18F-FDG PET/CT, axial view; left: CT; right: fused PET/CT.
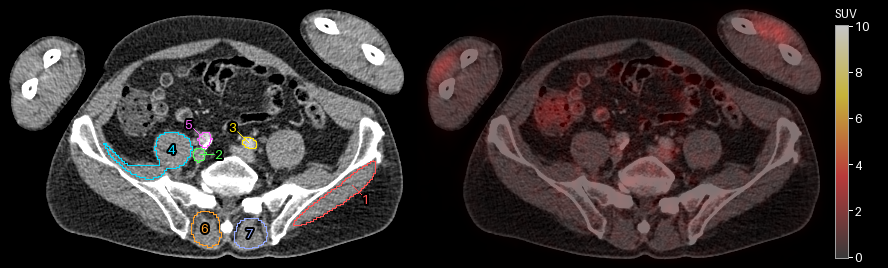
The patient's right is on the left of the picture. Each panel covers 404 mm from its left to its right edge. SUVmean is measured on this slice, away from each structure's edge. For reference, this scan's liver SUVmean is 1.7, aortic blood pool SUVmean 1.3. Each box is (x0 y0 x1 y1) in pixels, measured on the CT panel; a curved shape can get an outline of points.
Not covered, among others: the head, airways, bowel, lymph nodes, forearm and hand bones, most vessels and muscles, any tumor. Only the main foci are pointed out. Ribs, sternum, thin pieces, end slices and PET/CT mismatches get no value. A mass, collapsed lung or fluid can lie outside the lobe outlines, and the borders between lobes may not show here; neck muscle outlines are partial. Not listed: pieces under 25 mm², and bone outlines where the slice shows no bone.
Pelvic level.
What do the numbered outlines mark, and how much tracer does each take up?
1: left gluteus medius, SUVmean 0.4
2: right iliac vein
3: left iliac artery
4: right iliopsoas, SUVmean 0.6
5: right iliac artery
6: right deep back muscles, SUVmean 0.5
7: left deep back muscles, SUVmean 0.5
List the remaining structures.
Left iliac vein: (230 146 256 162)
Right gluteus maximus: (143 223 167 234)
Right gluteus medius: outline 74,152 86,155 134,191 150,198 163,212 164,221 148,219 97,193 77,171; SUVmean 0.5
Left psoas: (265 131 303 167); SUVmean 0.6
Left iliacus: outline 353,132 356,132 356,148 349,164 320,184 297,182 297,175 313,166 327,168 335,165; SUVmean 0.5
Left ilium: outline 362,117 376,121 383,131 376,143 380,159 357,167 314,197 290,220 283,236 273,244 271,223 293,196 293,185 304,189 321,188 340,174 356,154; SUVmean 0.7
Right ilium: outline 85,114 92,121 99,147 123,171 140,181 164,177 164,188 189,220 184,237 171,228 167,215 152,196 125,179 115,168 85,153 71,139 74,120; SUVmean 0.6
Sacrum: (165 178 216 205) and (245 185 293 210); SUVmean 0.7
Vertebra: (202 157 256 191) and (245 205 255 211) and (220 220 232 231); SUVmean 1.1